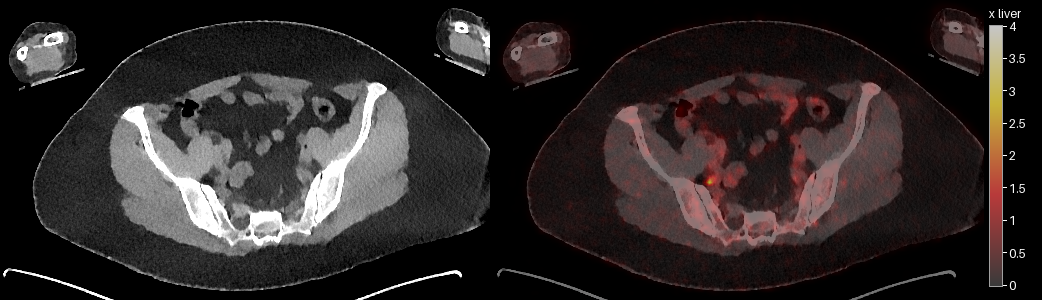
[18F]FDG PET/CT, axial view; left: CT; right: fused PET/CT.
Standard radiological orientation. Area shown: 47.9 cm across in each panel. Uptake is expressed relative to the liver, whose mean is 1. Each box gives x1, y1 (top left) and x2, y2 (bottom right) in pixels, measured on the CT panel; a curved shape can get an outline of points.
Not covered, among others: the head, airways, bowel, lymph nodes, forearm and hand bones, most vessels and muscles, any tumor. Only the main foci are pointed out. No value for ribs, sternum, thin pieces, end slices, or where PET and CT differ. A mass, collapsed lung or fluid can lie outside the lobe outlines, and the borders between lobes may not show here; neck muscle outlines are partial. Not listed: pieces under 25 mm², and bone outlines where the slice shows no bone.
Pelvis.
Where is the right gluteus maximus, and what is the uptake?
Outline 124,197 137,198 159,214 196,231 214,235 228,244 228,253 207,250 139,222 122,207; mean uptake 0.2 times the liver's.
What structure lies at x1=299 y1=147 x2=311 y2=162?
Left iliac vein.
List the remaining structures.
Right ilium: outline 134,105 143,106 156,155 177,176 195,180 203,186 204,198 216,223 216,233 191,221 176,183 151,161 139,126 124,116 125,111; mean uptake 0.5 times the liver's
Left iliopsoas: x1=302 y1=97 x2=365 y2=163; mean uptake 0.2 times the liver's
Left iliac artery: x1=298 y1=135 x2=303 y2=143
Right gluteus minimus: outline 127,126 134,127 141,148 158,171 142,162 133,145
Left ilium: outline 372,82 382,83 385,92 371,105 367,136 345,165 338,204 316,221 320,176 331,163 342,159 359,138 368,85; mean uptake 0.5 times the liver's
Right gluteus medius: x1=110 y1=135 x2=186 y2=217; mean uptake 0.2 times the liver's
Left gluteus minimus: x1=369 y1=107 x2=382 y2=142
Left gluteus medius: x1=347 y1=101 x2=405 y2=196; mean uptake 0.2 times the liver's
Right iliac artery: x1=215 y1=146 x2=220 y2=154
Right iliopsoas: x1=150 y1=127 x2=215 y2=176; mean uptake 0.2 times the liver's
Left gluteus maximus: outline 396,175 405,178 405,188 400,196 328,239 316,239 316,231 346,206; mean uptake 0.2 times the liver's
Sacrum: outline 316,180 315,224 310,233 283,234 281,241 265,241 261,245 254,244 252,239 230,245 219,236 219,223 204,191 207,188 212,191 229,224 242,231 250,225 251,217 259,212 276,212 285,225 298,223 308,208; mean uptake 0.5 times the liver's
Right iliac vein: x1=213 y1=155 x2=221 y2=166